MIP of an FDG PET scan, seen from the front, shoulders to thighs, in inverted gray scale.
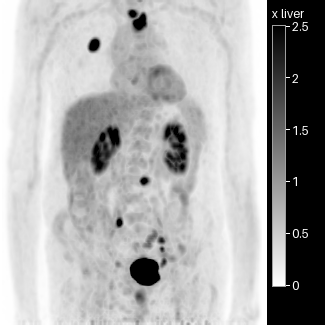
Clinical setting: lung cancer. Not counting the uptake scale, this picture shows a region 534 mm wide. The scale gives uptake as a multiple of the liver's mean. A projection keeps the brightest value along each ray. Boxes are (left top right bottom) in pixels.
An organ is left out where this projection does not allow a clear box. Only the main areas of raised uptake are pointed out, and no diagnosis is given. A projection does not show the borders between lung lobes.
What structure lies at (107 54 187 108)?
Heart, up to 1.7 x liver.
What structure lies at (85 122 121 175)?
Right kidney, peak above the display maximum of 2.5 x liver.
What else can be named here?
Bladder: (122 257 160 295); peak above the display maximum of 2.5 x liver
Spleen: (171 90 206 148); around 0.7 on the scale as projected
Liver: (59 89 164 183); around 1.1 on the scale as projected
Left kidney: (157 117 191 175); peak above the display maximum of 2.5 x liver
There is a focus of increased uptake over the spine (peak above the display maximum of 2.5 x liver), at (132 12 147 30). Focal uptake in the right lung field, in or next to the upper lobe of the right lung, at (88 38 99 52): peak above the display maximum of 2.5 x liver. A focus of increased uptake lies over the spine, at (139 177 147 185); peak above the display maximum of 2.5 x liver. Uptake next to a vertebra can come from degenerative change or muscle, though infection, inflammation or a tumor can look alike.
Further areas of uptake project over the abdomen or pelvis at (115 217 122 228); peak above the display maximum of 2.5 x liver.